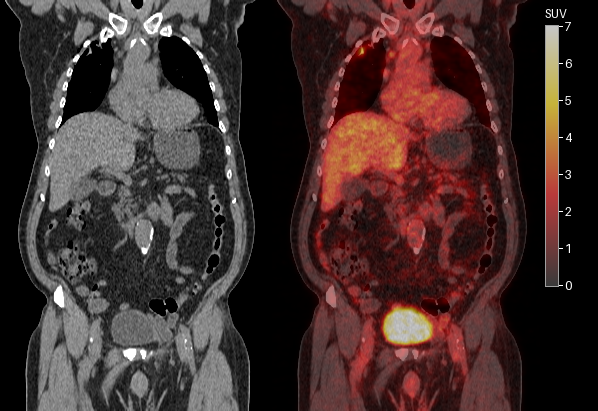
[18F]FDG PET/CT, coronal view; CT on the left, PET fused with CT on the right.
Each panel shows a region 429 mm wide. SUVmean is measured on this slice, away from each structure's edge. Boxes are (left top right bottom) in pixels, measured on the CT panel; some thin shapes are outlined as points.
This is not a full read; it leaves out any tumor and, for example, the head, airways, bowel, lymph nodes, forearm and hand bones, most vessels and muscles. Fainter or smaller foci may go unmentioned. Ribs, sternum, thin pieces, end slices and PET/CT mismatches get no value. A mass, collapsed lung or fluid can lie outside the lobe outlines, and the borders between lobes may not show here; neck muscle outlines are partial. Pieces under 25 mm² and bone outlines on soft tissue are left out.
The plane lies in the middle of the trunk.
Urinary bladder, (111 313 153 344), peak over SUV 7, where the scale ends. Gallbladder (71 178 95 200): SUVmean about 1.0. Liver (49 113 142 211): SUVmean about 3.2. The right lower lobe is at (61 120 64 123). Right middle lobe (62 86 106 119): SUVmean about 0.9. Left upper lobe, (159 38 217 127), SUVmean about 0.7. The right upper lobe is at (68 41 112 87), SUVmean about 0.8. Pancreas (112 186 133 219) and (171 173 186 181): SUVmean about 1.5. Stomach, (153 131 199 168), SUVmean about 0.8. Left thyroid lobe, (137 0 152 22), SUVmean about 1.8. The right thyroid lobe is at (120 0 136 18), SUVmean about 1.6. Myocardium outline 158,88 178,88 189,94 199,107 197,117 180,128 155,127 148,119 144,107 149,109 156,119 164,124 183,122 193,112 191,103 178,93 168,93 158,98 153,97 153,90: SUVmean about 2.0. Right atrium (108 84 143 123): SUVmean about 2.5. The left ventricle is at (144 94 192 123), SUVmean about 2.4. Aorta, (123 41 149 97) and (134 220 152 252), SUVmean about 2.3. Left external iliac or femoral artery (179 325 192 357): SUVmean about 1.9. Right external iliac or femoral artery: (89 319 99 341). Left external iliac or femoral vein: (175 334 185 357). The right external iliac or femoral vein is at (89 328 101 359), SUVmean about 2.1. The inferior vena cava is at (124 124 131 128). Portal and splenic vein, outline 102,163 115,171 130,176 130,185 126,185 115,175 102,172 and (160 175 167 179), SUVmean about 2.5. The pulmonary artery is at (141 64 156 87), SUVmean about 2.2. Left iliopsoas (193 300 216 348): SUVmean about 0.8. Right iliopsoas, (65 300 91 357), SUVmean about 0.9. Left pubic bone near the pubic tubercle: (140 349 145 357). Right ilium, (54 285 63 307), SUVmean about 1.3. The right pubic bone near the pubic tubercle is at (123 349 135 359). Left clavicle, (144 13 161 33), SUVmean about 1.6. Right clavicle, (109 13 126 35), SUVmean about 1.7. Right ribs: (100 28 112 38) and (84 41 88 46) and (73 54 78 61) and (67 68 72 76) and (62 83 67 91) and (60 98 64 106) and (56 116 60 127) and (49 139 53 147) and (45 165 48 175) and (40 193 42 200). The left ribs are at (160 26 170 37) and (183 38 188 44) and (197 53 201 59) and (203 66 209 72) and (210 83 213 91) and (214 99 218 110) and (219 122 224 132) and (226 145 229 153) and (226 169 230 177) and (232 197 234 202).